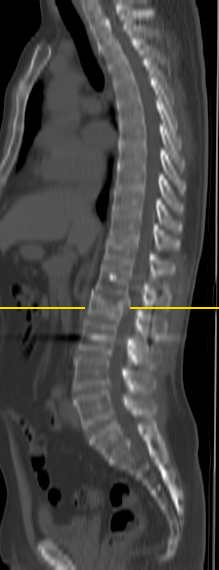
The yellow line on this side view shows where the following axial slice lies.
The line crosses the L2 vertebral body.
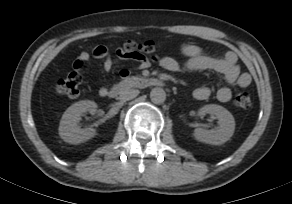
Transverse CT slice, soft-tissue window.
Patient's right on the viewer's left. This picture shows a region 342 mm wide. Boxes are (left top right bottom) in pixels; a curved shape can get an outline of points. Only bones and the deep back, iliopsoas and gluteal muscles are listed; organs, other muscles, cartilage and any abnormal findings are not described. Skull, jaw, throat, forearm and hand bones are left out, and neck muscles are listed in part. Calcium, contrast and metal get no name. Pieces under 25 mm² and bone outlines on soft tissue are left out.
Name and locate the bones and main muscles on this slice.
[{"structure": "part of L1", "location": "(132 145 140 152) and (145 147 153 153) and (139 160 143 171)"}, {"structure": "L2", "location": "(115 103 174 153)"}, {"structure": "left rib 12", "location": "(218 158 228 164)"}, {"structure": "right rib 12", "location": "(54 157 65 164)"}, {"structure": "left paraspinal muscles", "location": "(146 154 203 184)"}, {"structure": "right paraspinal muscles", "location": "(79 156 135 181)"}, {"structure": "left psoas muscle", "location": "(164 124 171 141)"}, {"structure": "right psoas muscle", "location": "(116 123 124 140)"}]